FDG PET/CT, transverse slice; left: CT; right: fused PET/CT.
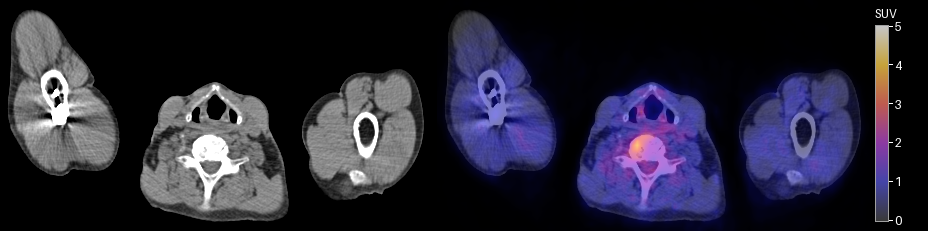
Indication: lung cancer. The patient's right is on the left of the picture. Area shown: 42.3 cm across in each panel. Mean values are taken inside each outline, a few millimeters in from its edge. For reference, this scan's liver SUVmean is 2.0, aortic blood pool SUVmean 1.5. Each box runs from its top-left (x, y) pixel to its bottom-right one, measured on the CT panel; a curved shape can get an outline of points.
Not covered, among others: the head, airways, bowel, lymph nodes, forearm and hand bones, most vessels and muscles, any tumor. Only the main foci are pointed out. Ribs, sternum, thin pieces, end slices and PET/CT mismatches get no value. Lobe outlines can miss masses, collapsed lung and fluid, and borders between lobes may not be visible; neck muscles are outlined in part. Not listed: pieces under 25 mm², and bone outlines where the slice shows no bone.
The slice passes through the lower neck.
The left deep back muscles (part) are at (216, 178) to (246, 204), SUVmean 1.0. Right deep back muscles (part) (171, 174) to (198, 197): SUVmean 1.1. Left humerus (353, 111) to (377, 158): SUVmean 0.4. The right humerus is at (41, 69) to (68, 124), SUVmean 0.8. Left scapula at (350, 171) to (366, 183). The cervical vertebrae (parts of two levels) are at (193, 135) to (224, 156) and outline (225, 146) (228, 158) (247, 157) (247, 161) (239, 164) (237, 170) (222, 174) (213, 183) (209, 197) (205, 197) (204, 180) (198, 169) (182, 164) (178, 157) (187, 155) (193, 158) (193, 151) (212, 157) (220, 154), SUVmean 2.2.